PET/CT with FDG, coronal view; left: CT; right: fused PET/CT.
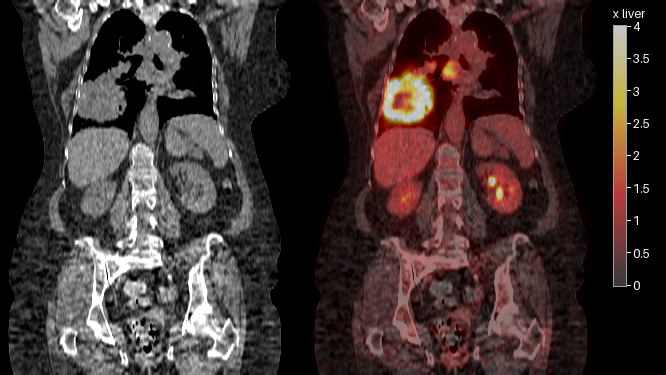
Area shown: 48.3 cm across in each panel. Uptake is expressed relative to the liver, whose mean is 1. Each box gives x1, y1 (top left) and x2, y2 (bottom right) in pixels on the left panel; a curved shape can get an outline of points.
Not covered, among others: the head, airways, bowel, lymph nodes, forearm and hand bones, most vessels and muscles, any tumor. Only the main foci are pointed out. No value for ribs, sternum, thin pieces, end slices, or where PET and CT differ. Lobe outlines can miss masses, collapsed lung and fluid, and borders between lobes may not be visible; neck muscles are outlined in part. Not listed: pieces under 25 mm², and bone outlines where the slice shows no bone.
The plane lies in the middle of the trunk.
Left kidney x1=169 y1=162 x2=215 y2=215: about 1.2 x liver. The right kidney is at x1=81 y1=181 x2=115 y2=215, about 1.3 x liver. Liver, x1=67 y1=128 x2=127 y2=186, here 1.1 times the whole liver's mean. Lower lobe of the left lung x1=158 y1=97 x2=215 y2=127: about 0.4 x liver. Lower lobe of the right lung x1=116 y1=78 x2=145 y2=136 and x1=73 y1=119 x2=77 y2=133 and x1=87 y1=72 x2=93 y2=74: about 0.6 x liver. Upper lobe of the left lung x1=157 y1=12 x2=212 y2=102: about 0.3 x liver. Upper lobe of the right lung, x1=88 y1=9 x2=144 y2=71, about 0.3 x liver. Pancreas: x1=195 y1=153 x2=201 y2=158. Spleen x1=165 y1=116 x2=227 y2=168: about 0.7 x liver. The aorta is at x1=139 y1=100 x2=158 y2=143 and x1=151 y1=31 x2=171 y2=49, about 0.8 x liver. Pulmonary artery x1=161 y1=50 x2=176 y2=65: about 0.8 x liver. Right gluteus maximus: x1=48 y1=300 x2=55 y2=315. Left gluteus medius x1=210 y1=244 x2=239 y2=324: about 0.3 x liver. Right gluteus medius x1=56 y1=247 x2=88 y2=330: about 0.3 x liver. Left gluteus minimus at x1=205 y1=275 x2=221 y2=318. The right gluteus minimus is at x1=80 y1=306 x2=87 y2=321 and x1=87 y1=294 x2=89 y2=302. Left psoas muscle x1=157 y1=178 x2=178 y2=236: about 0.2 x liver. Left iliopsoas muscle: x1=182 y1=244 x2=198 y2=265. The right psoas muscle is at x1=110 y1=178 x2=127 y2=233, about 0.4 x liver. Left iliac bone and acetabulum, outline 209,234 220,234 222,237 220,243 216,243 212,247 211,255 206,259 203,266 206,302 209,303 212,311 207,311 206,315 202,311 201,315 195,316 193,319 195,330 193,333 182,333 190,299 189,272 201,258 199,247 205,243 205,237 208,237, about 0.5 x liver. Left ischiopubic ramus and ischium: x1=167 y1=347 x2=172 y2=358. Right iliac bone and acetabulum, outline 79,237 91,237 94,249 99,250 105,256 104,265 107,286 102,294 101,305 114,343 98,340 94,331 87,324 89,309 92,305 94,266 89,250 84,249 83,246 75,246 75,241 78,241, about 0.6 x liver. The right ischium is at x1=119 y1=350 x2=127 y2=365. Sacrum, x1=106 y1=253 x2=161 y2=283, about 0.6 x liver. Left clavicle at x1=189 y1=0 x2=195 y2=2. Right clavicle at x1=95 y1=0 x2=108 y2=5. Left femur, x1=191 y1=309 x2=238 y2=358, about 0.4 x liver. Right femur x1=61 y1=328 x2=76 y2=355: about 0.4 x liver. Right humerus, x1=56 y1=0 x2=79 y2=21, about 0.4 x liver. The right scapula is at x1=67 y1=6 x2=83 y2=30 and x1=89 y1=3 x2=96 y2=11, about 0.7 x liver. Vertebrae (parts of 8 levels) x1=128 y1=0 x2=160 y2=21 and x1=145 y1=22 x2=154 y2=24 and x1=136 y1=144 x2=147 y2=152 and x1=130 y1=153 x2=155 y2=171 and x1=130 y1=175 x2=155 y2=196 and x1=132 y1=197 x2=154 y2=208 and x1=126 y1=216 x2=136 y2=227 and x1=150 y1=216 x2=157 y2=227 and x1=119 y1=231 x2=136 y2=246 and x1=133 y1=234 x2=162 y2=252: about 0.7 x liver. Right ribs at x1=122 y1=0 x2=130 y2=5 and x1=103 y1=12 x2=109 y2=21 and x1=93 y1=34 x2=96 y2=40 and x1=86 y1=50 x2=89 y2=58 and x1=78 y1=78 x2=81 y2=83 and x1=75 y1=91 x2=79 y2=96 and x1=73 y1=106 x2=76 y2=115 and x1=68 y1=125 x2=71 y2=133 and x1=65 y1=147 x2=66 y2=155 and x1=62 y1=181 x2=64 y2=186. Left ribs at x1=161 y1=6 x2=167 y2=11 and x1=180 y1=9 x2=190 y2=15 and x1=213 y1=59 x2=216 y2=65 and x1=212 y1=69 x2=215 y2=74 and x1=212 y1=81 x2=216 y2=86 and x1=213 y1=94 x2=217 y2=102 and x1=214 y1=106 x2=217 y2=115 and x1=219 y1=125 x2=223 y2=133 and x1=229 y1=150 x2=231 y2=155.
On PET there is increased uptake at x1=182 y1=175 x2=190 y2=186 and x1=190 y1=187 x2=197 y2=199, in or next to the left kidney (brightest of these: peak above the display maximum of 4 x liver). On PET there is increased uptake at x1=96 y1=197 x2=99 y2=199, in or next to the right kidney (up to 2.2 x liver).
Increased uptake in the chest, right of the midline, next to the lower lobe of the right lung and the upper lobe of the right lung covers x1=75 y1=66 x2=128 y2=124 (peak above the display maximum of 4 x liver). There is a focus of increased uptake in the chest, left of the midline (up to 3.3 x liver), at x1=136 y1=59 x2=152 y2=77. There is a focus of increased uptake in the chest, near the midline (up to 2.1 x liver), at x1=122 y1=62 x2=129 y2=71.